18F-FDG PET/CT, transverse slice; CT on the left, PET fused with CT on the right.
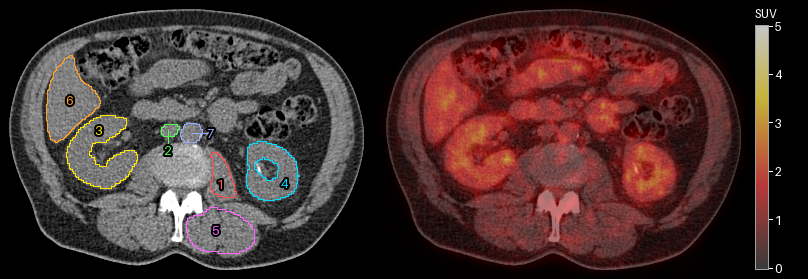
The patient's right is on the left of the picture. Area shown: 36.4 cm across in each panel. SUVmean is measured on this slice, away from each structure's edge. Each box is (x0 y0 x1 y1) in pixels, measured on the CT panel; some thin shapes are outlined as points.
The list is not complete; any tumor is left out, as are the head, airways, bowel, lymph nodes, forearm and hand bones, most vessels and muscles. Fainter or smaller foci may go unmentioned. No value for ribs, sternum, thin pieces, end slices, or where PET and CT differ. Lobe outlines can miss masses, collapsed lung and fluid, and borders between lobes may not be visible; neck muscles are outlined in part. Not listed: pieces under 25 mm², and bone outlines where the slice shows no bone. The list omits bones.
Abdominal level.
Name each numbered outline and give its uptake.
1: left psoas, SUVmean about 0.8
2: inferior vena cava
3: right kidney, SUVmean about 2.0
4: left kidney, SUVmean about 2.0
5: left deep back muscles, SUVmean about 0.8
6: liver, SUVmean about 1.8
7: aorta, SUVmean about 1.4
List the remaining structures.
Pancreas: (160 98 196 119); SUVmean about 1.4
Right deep back muscles: (101 206 171 246); SUVmean about 0.8
Right psoas: (130 152 152 193); SUVmean about 0.9